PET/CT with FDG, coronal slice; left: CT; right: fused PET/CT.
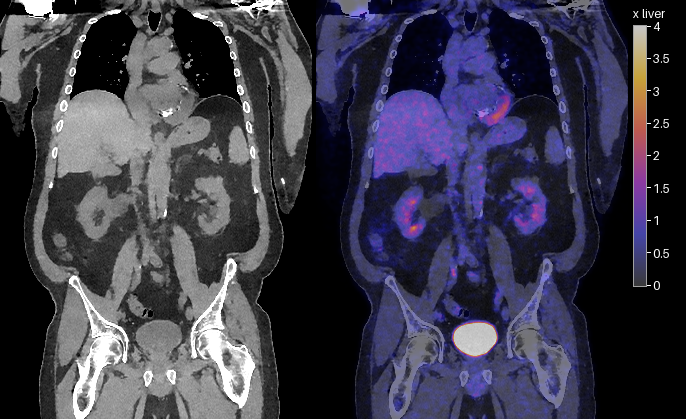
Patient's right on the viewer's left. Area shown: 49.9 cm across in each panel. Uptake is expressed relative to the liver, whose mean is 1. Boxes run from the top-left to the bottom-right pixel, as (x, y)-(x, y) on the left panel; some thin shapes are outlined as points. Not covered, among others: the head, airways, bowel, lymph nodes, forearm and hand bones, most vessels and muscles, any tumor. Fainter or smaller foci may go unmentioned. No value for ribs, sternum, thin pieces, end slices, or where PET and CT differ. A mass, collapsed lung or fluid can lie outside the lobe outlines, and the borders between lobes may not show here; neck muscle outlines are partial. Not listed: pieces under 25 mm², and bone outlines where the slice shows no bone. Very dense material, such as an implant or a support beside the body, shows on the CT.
The plane lies in the middle of the trunk.
Left adrenal gland at (175, 154)-(190, 172). Urinary bladder (135, 320)-(181, 350): peak over 4 x liver, where the scale ends. Gallbladder at (91, 168)-(100, 173). Left kidney, (196, 176)-(229, 234), mean uptake 1.1 times the liver's. Right kidney, (77, 186)-(108, 238), mean uptake 1.1 times the liver's. The liver is at (57, 90)-(134, 177) and (143, 136)-(151, 152), here 1.0 times the whole liver's mean. Left lower lobe (202, 76)-(240, 102): mean uptake 0.1 times the liver's. Right lower lobe at (70, 91)-(76, 95). Right middle lobe, (72, 68)-(127, 97), mean uptake 0.2 times the liver's. The left upper lobe is at (172, 9)-(233, 94), mean uptake 0.2 times the liver's. Right upper lobe (76, 11)-(134, 73): mean uptake 0.2 times the liver's. Pancreas, (206, 148)-(221, 162), mean uptake 0.5 times the liver's. Spleen (229, 126)-(248, 162): mean uptake 0.6 times the liver's. The stomach is at (169, 115)-(209, 147), mean uptake 0.7 times the liver's. Myocardium, outline (185, 94) (190, 95) (192, 99) (189, 115) (176, 124) (167, 122) (163, 116) (175, 118) (183, 113) (185, 109) (183, 95), mean uptake 1.8 times the liver's. The left atrium is at (143, 81)-(179, 110), mean uptake 0.8 times the liver's. Right atrium, (126, 84)-(150, 118), mean uptake 0.8 times the liver's. Left ventricle (164, 95)-(184, 117): mean uptake 0.8 times the liver's. The aorta is at (152, 149)-(168, 218) and (143, 38)-(170, 58), mean uptake 0.7 times the liver's. The left iliac artery is at (178, 293)-(185, 304) and (153, 273)-(163, 280) and (182, 306)-(190, 312). Right iliac artery at (130, 263)-(140, 289) and (117, 309)-(121, 313). The left common iliac vein is at (150, 253)-(161, 267). Left iliac vein at (185, 308)-(192, 319). Right common iliac vein: (141, 250)-(150, 265). Right external iliac vein: (117, 313)-(125, 319). Inferior vena cava (130, 116)-(150, 197) and (140, 223)-(150, 249) and (138, 213)-(139, 217): mean uptake 0.7 times the liver's. The portal and splenic vein is at (197, 148)-(205, 153) and (105, 145)-(111, 150). The pulmonary artery is at (145, 53)-(176, 74), mean uptake 0.8 times the liver's. Left gluteus medius, (230, 279)-(253, 338), mean uptake 0.3 times the liver's. Right gluteus medius (57, 294)-(76, 350): mean uptake 0.4 times the liver's. Left gluteus minimus, (223, 289)-(239, 340), mean uptake 0.4 times the liver's. The right gluteus minimus is at (73, 290)-(86, 345), mean uptake 0.4 times the liver's. Left iliopsoas (172, 228)-(224, 315): mean uptake 0.3 times the liver's. The right iliopsoas is at outline (129, 238) (134, 238) (135, 241) (134, 264) (128, 288) (117, 305) (114, 322) (110, 322) (98, 312) (86, 297) (82, 286) (99, 296) (105, 296) (108, 293) (112, 285) (117, 256) (122, 245), mean uptake 0.3 times the liver's. Left ilium and acetabulum outline (229, 258) (235, 261) (235, 272) (226, 285) (223, 303) (221, 304) (220, 319) (223, 328) (221, 332) (208, 330) (196, 339) (196, 354) (193, 357) (190, 343) (191, 330) (196, 320) (221, 290): mean uptake 0.3 times the liver's. Left inferior pubic (ischiopubic) ramus, (166, 368)-(174, 383), mean uptake 0.5 times the liver's. The right ilium and acetabulum are at outline (73, 275) (78, 279) (83, 293) (96, 312) (105, 320) (111, 321) (125, 331) (127, 336) (125, 360) (121, 359) (122, 351) (112, 340) (93, 339) (90, 320) (83, 300) (79, 291) (68, 282) (70, 276), mean uptake 0.3 times the liver's. The right pubic bone is at (143, 369)-(151, 384). Left femur (197, 329)-(254, 407): mean uptake 0.2 times the liver's. Right femur, (73, 336)-(120, 418), mean uptake 0.2 times the liver's. Left humerus: (250, 0)-(273, 10) and (282, 179)-(284, 182). The right humerus is at (21, 0)-(51, 13), mean uptake 0.1 times the liver's. Left scapula: outline (231, 0) (248, 0) (248, 2) (242, 3) (251, 6) (251, 9) (254, 11) (254, 13) (258, 14) (257, 17) (256, 15) (250, 14) (248, 10) (239, 7) (237, 3) (232, 2). The right ribs are at (107, 9)-(119, 14) and (88, 19)-(96, 23) and (80, 34)-(85, 40) and (74, 50)-(79, 57) and (69, 68)-(75, 75) and (65, 85)-(71, 93) and (60, 100)-(67, 110) and (56, 120)-(62, 132) and (52, 148)-(56, 158) and (49, 184)-(51, 188). Left ribs: (193, 14)-(205, 18) and (213, 21)-(221, 25) and (225, 36)-(231, 42) and (230, 53)-(235, 58) and (233, 68)-(239, 75) and (236, 85)-(243, 94) and (243, 103)-(248, 112) and (246, 121)-(250, 132) and (250, 146)-(254, 158) and (253, 186)-(256, 192).
Increased uptake in or close to the right kidney lies at (94, 225)-(100, 232) and (95, 201)-(98, 203); brightest of these: peak uptake 2.9 times the liver's mean.